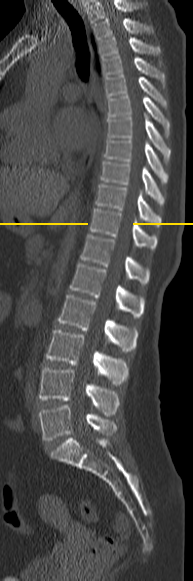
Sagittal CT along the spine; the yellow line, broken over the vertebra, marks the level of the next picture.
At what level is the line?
The line crosses the T11 vertebral body.
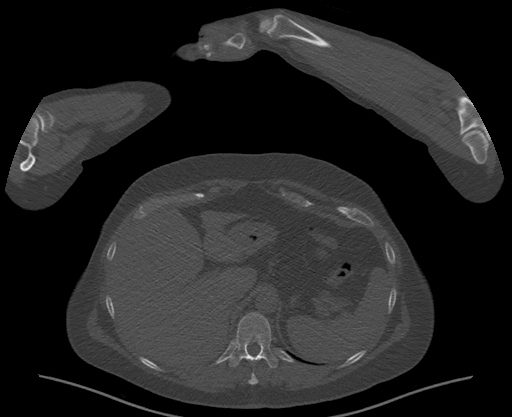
Transverse CT slice, bone window.
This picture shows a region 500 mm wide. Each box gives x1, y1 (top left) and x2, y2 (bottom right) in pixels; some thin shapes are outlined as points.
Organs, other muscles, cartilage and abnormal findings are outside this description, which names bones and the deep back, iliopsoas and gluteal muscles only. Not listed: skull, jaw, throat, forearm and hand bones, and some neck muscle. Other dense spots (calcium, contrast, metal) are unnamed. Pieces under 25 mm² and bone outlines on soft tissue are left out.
Labeled structures:
- Part of T10: x1=249 y1=373 x2=257 y2=383
- T11 vertebra: x1=229 y1=312 x2=277 y2=368
- Left 7th rib: x1=350 y1=208 x2=373 y2=224
- Left 8th rib: x1=385 y1=242 x2=394 y2=263
- Left 9th rib: x1=389 y1=288 x2=396 y2=312
- Left 10th rib: x1=340 y1=350 x2=365 y2=366
- Left 11th rib: x1=276 y1=351 x2=293 y2=361
- Right 7th rib: x1=137 y1=207 x2=145 y2=217
- Right 8th rib: x1=107 y1=242 x2=116 y2=258
- Right 9th rib: x1=106 y1=295 x2=113 y2=317
- Right 10th rib: x1=140 y1=358 x2=160 y2=371
- Right 11th rib: x1=215 y1=342 x2=234 y2=363
- Left humerus: x1=463 y1=127 x2=488 y2=163
- Right humerus: x1=19 y1=118 x2=39 y2=171
- Left deep back muscles: x1=258 y1=364 x2=316 y2=388
- Right deep back muscles: x1=192 y1=364 x2=248 y2=388